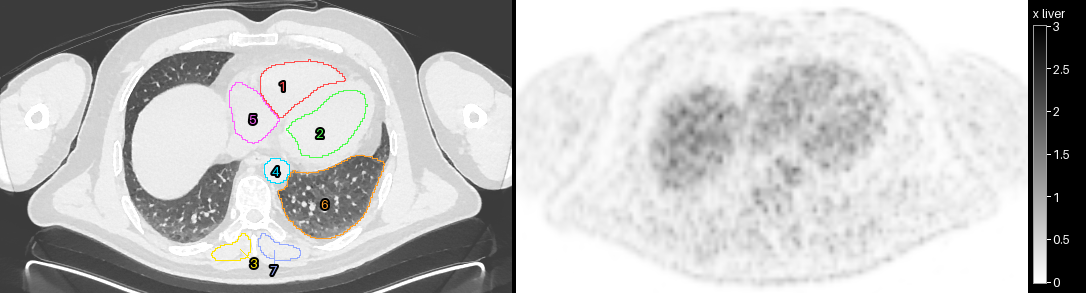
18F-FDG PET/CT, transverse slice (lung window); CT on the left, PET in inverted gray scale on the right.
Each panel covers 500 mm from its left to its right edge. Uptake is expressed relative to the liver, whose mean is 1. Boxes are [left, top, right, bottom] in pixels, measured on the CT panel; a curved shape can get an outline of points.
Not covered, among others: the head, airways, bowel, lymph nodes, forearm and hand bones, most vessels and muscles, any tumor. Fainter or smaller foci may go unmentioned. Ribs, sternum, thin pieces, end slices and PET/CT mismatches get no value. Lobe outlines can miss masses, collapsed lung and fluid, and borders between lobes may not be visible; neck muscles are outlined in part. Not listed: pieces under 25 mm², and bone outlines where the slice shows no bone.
Lower chest and upper abdomen.
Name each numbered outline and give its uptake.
1: right ventricle, mean uptake 0.8 times the liver's
2: left ventricle, mean uptake 0.8 times the liver's
3: right deep back muscles, mean uptake 0.3 times the liver's
4: aorta, mean uptake 0.9 times the liver's
5: right atrium, mean uptake 0.8 times the liver's
6: left lower lobe
7: left deep back muscles, mean uptake 0.3 times the liver's
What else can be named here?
Liver: [132, 84, 229, 198]
Right lower lobe: outline 132,117 135,119 129,133 131,172 140,189 156,201 171,203 185,198 212,167 240,161 232,178 225,215 205,237 188,243 169,240 159,235 133,205 123,166 124,124
Right middle lobe: [126, 50, 231, 119]
Left upper lobe: [373, 126, 389, 162]
Myocardium: outline 345,81 360,82 373,93 374,113 370,126 357,146 342,160 328,166 306,164 300,154 322,158 348,143 365,118 368,106 365,94 357,89 338,90 316,109 292,120 287,127 284,127 283,118 318,88; mean uptake 0.5 times the liver's
Left atrium: [280, 131, 299, 155]
Inferior vena cava: [227, 135, 263, 157]; mean uptake 0.6 times the liver's
Left humerus: [464, 103, 487, 128]; mean uptake 0.2 times the liver's
Right humerus: [24, 103, 48, 129]; mean uptake 0.2 times the liver's
Sternum: [236, 33, 278, 45]
Vertebrae (parts of two levels): [224, 176, 284, 241] and [252, 236, 255, 254]; mean uptake 0.6 times the liver's
Right ribs: [120, 70, 140, 112] and [114, 142, 122, 177] and [123, 198, 143, 234] and outline 223,233 216,244 194,254 175,254 169,248 169,246 188,247 206,241 214,242
Left ribs: [335, 45, 342, 52] and [371, 70, 388, 106] and [389, 131, 396, 155] and [377, 174, 391, 209] and outline 354,230 357,230 356,237 339,249 320,249 312,246 336,241 341,236